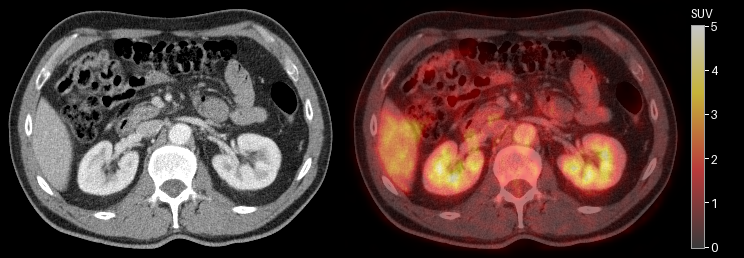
18F-FDG PET/CT, transverse slice; CT on the left, PET fused with CT on the right.
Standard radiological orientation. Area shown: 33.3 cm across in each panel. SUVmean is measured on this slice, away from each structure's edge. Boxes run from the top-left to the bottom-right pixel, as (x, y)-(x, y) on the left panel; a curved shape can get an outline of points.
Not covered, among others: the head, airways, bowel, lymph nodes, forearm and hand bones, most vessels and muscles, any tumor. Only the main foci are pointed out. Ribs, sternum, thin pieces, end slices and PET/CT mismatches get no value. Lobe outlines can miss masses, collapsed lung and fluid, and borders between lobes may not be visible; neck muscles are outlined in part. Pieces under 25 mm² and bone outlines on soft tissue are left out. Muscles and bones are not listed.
Abdomen.
Left kidney, (212, 133)-(280, 189), SUVmean 2.9. Right kidney (78, 141)-(138, 194): SUVmean 3.0. The liver is at (33, 98)-(71, 189), SUVmean 2.5. The pancreas is at (132, 104)-(158, 120), SUVmean 1.7. Aorta (169, 123)-(191, 143): SUVmean 2.3. The inferior vena cava is at (136, 120)-(158, 135), SUVmean 1.7.
On PET there is increased uptake at (240, 171)-(245, 180) and (257, 151)-(262, 161), in or next to the left kidney (highest among them: peak SUV 4.4 in this picture). Increased uptake in or close to the right kidney lies at (91, 163)-(96, 173) and (103, 173)-(112, 182); brightest of these: peak SUV 4.6 in this picture.